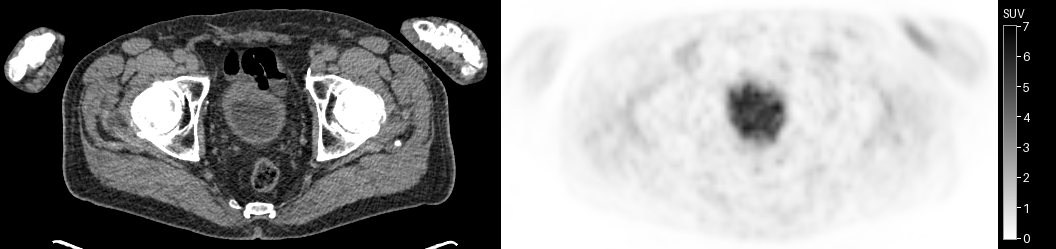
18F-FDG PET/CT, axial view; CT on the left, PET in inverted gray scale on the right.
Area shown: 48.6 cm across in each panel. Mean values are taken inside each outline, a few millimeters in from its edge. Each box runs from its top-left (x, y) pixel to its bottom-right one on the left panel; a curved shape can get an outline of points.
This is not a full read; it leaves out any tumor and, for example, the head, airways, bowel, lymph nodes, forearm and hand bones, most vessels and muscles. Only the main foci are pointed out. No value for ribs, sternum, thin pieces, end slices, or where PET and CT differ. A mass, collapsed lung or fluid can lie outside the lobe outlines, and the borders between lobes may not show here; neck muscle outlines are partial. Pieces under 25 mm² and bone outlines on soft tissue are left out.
Pelvic level.
On this slice:
Bladder: (222, 88) to (285, 141); SUV up to 6.2 here
Left external iliac or femoral artery: (323, 47) to (337, 60)
Right external iliac or femoral artery: (174, 49) to (185, 62)
Left external iliac or femoral vein: (311, 55) to (325, 74)
Right external iliac or femoral vein: (186, 55) to (197, 72)
Left gluteus maximus: (284, 149) to (425, 222); mean SUV 0.6
Right gluteus maximus: (89, 150) to (231, 223); mean SUV 0.6
Left gluteus medius: (395, 92) to (425, 151); mean SUV 0.8
Right gluteus medius: (81, 92) to (113, 146); mean SUV 0.8
Left gluteus minimus: (381, 80) to (407, 140); mean SUV 1.0
Right gluteus minimus: outline (111, 104) (114, 119) (133, 136) (136, 140) (134, 142) (121, 139) (107, 128) (104, 115)
Left iliopsoas muscle: (335, 49) to (376, 77); mean SUV 0.5
Right iliopsoas muscle: (135, 49) to (176, 74); mean SUV 0.6
Left pelvic bone around the acetabulum: (306, 72) to (379, 160); mean SUV 0.6
Right pelvic bone around the acetabulum: (143, 76) to (210, 160); mean SUV 0.5
Sacrum: (244, 203) to (274, 217) and (229, 200) to (240, 208)
Left femur: (334, 85) to (385, 132); mean SUV 0.5
Right femur: (131, 86) to (181, 134); mean SUV 0.6